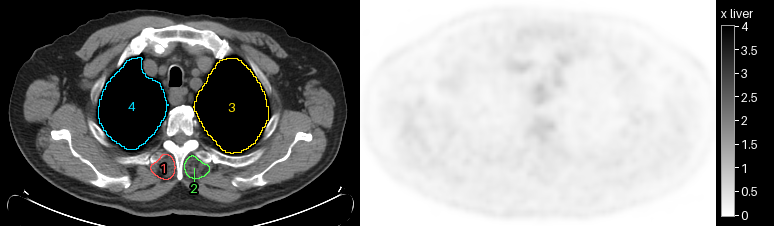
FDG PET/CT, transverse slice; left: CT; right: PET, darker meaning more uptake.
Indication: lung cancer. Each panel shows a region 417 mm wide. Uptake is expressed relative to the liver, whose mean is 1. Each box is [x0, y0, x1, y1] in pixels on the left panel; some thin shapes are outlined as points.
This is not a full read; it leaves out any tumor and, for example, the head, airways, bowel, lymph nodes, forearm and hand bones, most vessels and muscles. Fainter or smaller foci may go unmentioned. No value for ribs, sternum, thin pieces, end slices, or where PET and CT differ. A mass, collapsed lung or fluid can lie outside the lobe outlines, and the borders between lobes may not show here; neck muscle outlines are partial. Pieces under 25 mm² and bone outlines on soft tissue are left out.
Chest.
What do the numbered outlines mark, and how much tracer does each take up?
1: right deep back muscles, mean uptake 0.3 times the liver's
2: left deep back muscles, mean uptake 0.3 times the liver's
3: left upper lobe, mean uptake 0.2 times the liver's
4: right upper lobe, mean uptake 0.2 times the liver's
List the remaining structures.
Right clavicle: [156, 45, 163, 51]
Left scapula: outline 299,132 310,134 311,139 298,140 284,160 275,163 263,174 264,183 234,183 236,178 250,178 283,158
Right scapula: outline 63,129 69,132 72,148 77,154 106,176 126,177 128,185 119,182 95,184 94,170 73,154 65,139 52,137 53,131
Sternum: [152, 24, 205, 46]
Vertebrae (parts of three levels): [172, 106, 192, 114] and [167, 113, 192, 135] and [164, 141, 174, 145] and [185, 141, 196, 145] and outline 195,144 197,146 189,151 182,160 181,178 179,179 175,157 164,145 181,148 and [196, 151, 210, 162] and [150, 153, 162, 162]; mean uptake 0.7 times the liver's
Right ribs: [118, 47, 137, 66] and [91, 78, 103, 100] and [90, 123, 105, 144] and [123, 153, 150, 164]
Left ribs: [220, 44, 232, 58] and [251, 63, 270, 91] and [265, 115, 277, 137] and [210, 150, 259, 166]